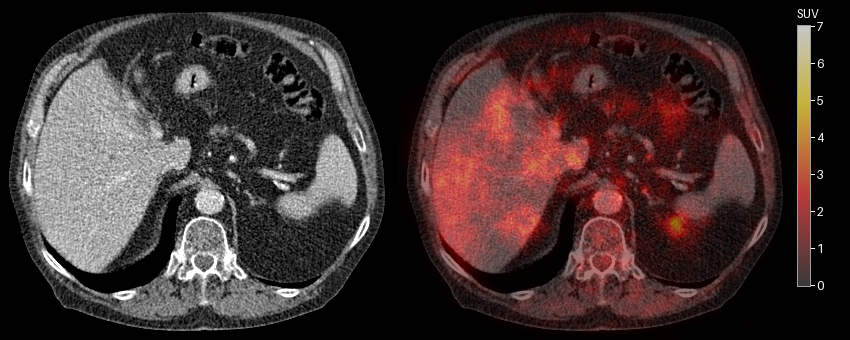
[18F]FDG PET/CT, axial slice; CT on the left, PET fused with CT on the right.
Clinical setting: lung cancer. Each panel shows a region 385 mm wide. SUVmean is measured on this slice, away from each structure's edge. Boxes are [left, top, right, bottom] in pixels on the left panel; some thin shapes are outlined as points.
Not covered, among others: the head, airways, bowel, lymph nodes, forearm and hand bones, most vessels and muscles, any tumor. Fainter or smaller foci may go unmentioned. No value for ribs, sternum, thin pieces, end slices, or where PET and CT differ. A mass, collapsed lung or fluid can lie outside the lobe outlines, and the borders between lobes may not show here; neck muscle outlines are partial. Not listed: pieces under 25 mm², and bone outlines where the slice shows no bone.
Lower chest and upper abdomen.
Structures:
Left adrenal gland: [243, 189, 264, 205]
Right adrenal gland: [157, 175, 162, 187]
Liver: [34, 60, 190, 271]; SUVmean 1.7
Left lower lobe: [297, 280, 313, 285]
Right lower lobe: outline 174,198 179,198 179,202 174,215 173,247 153,278 131,287 103,291 84,284 69,270 74,268 95,275 114,274 147,259 165,239 166,215; SUVmean 0.1
Pancreas: [209, 125, 227, 134]
Spleen: [278, 135, 356, 217]
Stomach: [175, 66, 208, 93]; SUVmean 0.6
Aorta: [194, 189, 224, 213]; SUVmean 1.8
Inferior vena cava: [158, 162, 184, 173]
Portal and splenic vein: [260, 169, 299, 181] and [151, 128, 162, 139]
Left deep back muscles: [211, 282, 277, 314]; SUVmean 1.0
Right deep back muscles: [126, 282, 196, 316]; SUVmean 0.7
Vertebra: [177, 217, 230, 291]; SUVmean 1.4
Right ribs: [28, 120, 33, 128] and [24, 160, 30, 188] and [41, 249, 68, 276] and [166, 253, 179, 274] and [112, 291, 134, 298]
Left ribs: [354, 126, 364, 150] and [351, 215, 368, 245] and [229, 256, 247, 279] and [277, 289, 299, 296]
Focal uptake in the lower chest or upper abdomen, left of the midline, at [274, 219, 279, 225]: peak SUV 4.6 in this picture.